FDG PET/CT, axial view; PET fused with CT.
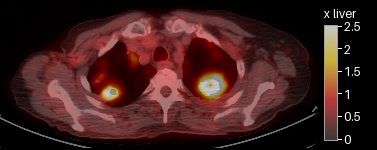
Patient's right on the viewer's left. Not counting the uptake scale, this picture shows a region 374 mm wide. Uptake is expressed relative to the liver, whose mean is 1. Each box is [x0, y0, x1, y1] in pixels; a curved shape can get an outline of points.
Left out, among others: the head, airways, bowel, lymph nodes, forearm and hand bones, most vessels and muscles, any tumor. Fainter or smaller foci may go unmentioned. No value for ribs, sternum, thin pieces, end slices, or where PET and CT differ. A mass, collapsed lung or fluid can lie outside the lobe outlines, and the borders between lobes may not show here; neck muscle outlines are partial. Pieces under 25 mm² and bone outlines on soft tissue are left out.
Lower neck and top of the chest.
| Structure | Location | Uptake |
|---|---|---|
| left upper lobe | [182, 39, 236, 100] | mean uptake 0.4 times the liver's |
| right upper lobe | [89, 43, 154, 106] | mean uptake 0.3 times the liver's |
| left deep back muscles | [169, 103, 192, 119] | mean uptake 0.3 times the liver's |
| right deep back muscles | [136, 102, 161, 119] | mean uptake 0.4 times the liver's |
| left clavicle | [168, 19, 190, 32] | mean uptake 0.5 times the liver's |
| right clavicle | [122, 21, 148, 37] | mean uptake 0.4 times the liver's |
| left scapula | outline 265,81 272,82 273,87 260,95 251,113 251,123 245,124 243,112 230,112 215,118 234,106 247,106 253,100 258,86 | - |
| right scapula | outline 54,80 59,81 79,109 91,108 109,117 84,112 78,117 82,128 74,128 63,101 48,92 48,87 | mean uptake 0.4 times the liver's |
| vertebrae (parts of two levels) | [154, 69, 175, 81] and outline 165,78 167,81 175,80 176,90 185,100 172,102 166,110 164,122 161,104 156,99 144,98 | - |
| right ribs | [99, 39, 115, 56] and [82, 77, 89, 90] and [140, 81, 153, 96] and [88, 96, 101, 107] | - |
| left ribs | [197, 28, 218, 45] and [237, 61, 243, 77] and [177, 80, 186, 92] and [226, 92, 241, 105] | - |
A focus of increased uptake lies in the left lung field, in or next to the left upper lobe, at [197, 73, 226, 99]; peak above 2.5 times the liver's mean, the top of the scale. A focus of increased uptake lies in the right lung field, in or next to the right upper lobe, at [102, 86, 119, 99]; peak above 2.5 times the liver's mean, the top of the scale.